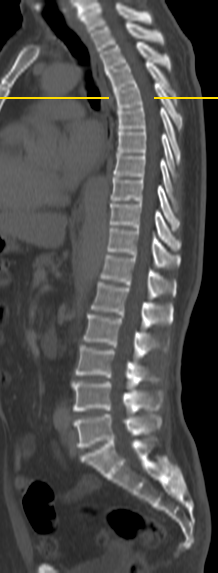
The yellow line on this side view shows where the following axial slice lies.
Level: T5.
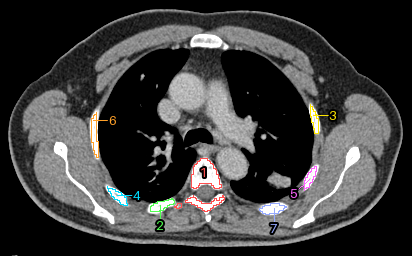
Transverse CT slice, soft-tissue window.
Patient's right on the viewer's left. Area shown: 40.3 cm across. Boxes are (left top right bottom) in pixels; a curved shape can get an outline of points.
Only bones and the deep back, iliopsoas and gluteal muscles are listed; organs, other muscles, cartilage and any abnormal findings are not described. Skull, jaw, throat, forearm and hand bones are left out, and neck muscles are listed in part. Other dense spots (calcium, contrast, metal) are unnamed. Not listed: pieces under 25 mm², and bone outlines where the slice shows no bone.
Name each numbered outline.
1: T5
2: right rib 5
3: left rib 3
4: right rib 4
5: left rib 4
6: right rib 3
7: left rib 5
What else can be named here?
Sternum: (190 34 221 47)
Left scapula: outline 353,147 358,149 359,157 346,169 335,191 315,206 311,221 295,226 294,223 298,219 333,190 345,167 347,153
Right scapula: outline 57,142 66,147 69,174 113,217 112,222 94,212 94,204 90,197 67,175 65,161 54,150
Left paraspinal muscles: (213 205 241 225)
Right paraspinal muscles: (171 206 203 225)